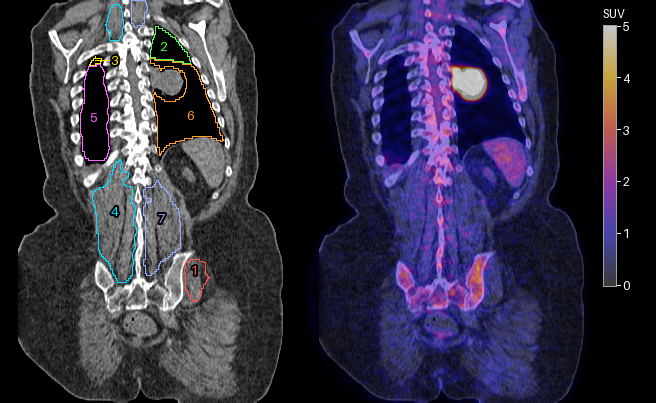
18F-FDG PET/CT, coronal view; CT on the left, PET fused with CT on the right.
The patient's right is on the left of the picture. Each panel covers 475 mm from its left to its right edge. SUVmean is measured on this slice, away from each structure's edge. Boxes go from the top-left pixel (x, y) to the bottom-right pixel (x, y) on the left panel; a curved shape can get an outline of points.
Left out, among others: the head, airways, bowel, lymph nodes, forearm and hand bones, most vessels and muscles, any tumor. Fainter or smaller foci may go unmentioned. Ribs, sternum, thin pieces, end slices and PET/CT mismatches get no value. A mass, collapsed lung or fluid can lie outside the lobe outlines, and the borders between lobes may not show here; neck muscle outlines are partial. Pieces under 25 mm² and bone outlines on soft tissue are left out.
The plane lies in the back part of the trunk.
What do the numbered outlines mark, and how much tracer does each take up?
1: left gluteus medius, SUVmean 0.7
2: left upper lobe, SUVmean 0.6
3: right upper lobe
4: right deep back muscles, SUVmean 1.0
5: right lower lobe, SUVmean 0.6
6: left lower lobe, SUVmean 0.5
7: left deep back muscles, SUVmean 1.0
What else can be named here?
Left kidney: (182, 167) to (194, 181)
Spleen: (182, 139) to (224, 186); SUVmean 1.9
Left gluteus maximus: (161, 291) to (238, 395); SUVmean 0.6
Right gluteus maximus: (79, 276) to (118, 381); SUVmean 0.6
Left ilium: (164, 251) to (191, 308); SUVmean 2.6
Right ilium: (95, 261) to (112, 293); SUVmean 2.1
Sacrum: (107, 268) to (167, 312); SUVmean 1.9
Left clavicle: (184, 0) to (201, 5)
Left scapula: outline (201, 19) (203, 19) (204, 21) (203, 38) (206, 51) (208, 52) (215, 68) (222, 71) (225, 90) (225, 98) (223, 100) (218, 100) (216, 96) (217, 88) (213, 78) (213, 71) (204, 48) (203, 41) (199, 34) (189, 25) (187, 25) (189, 22) (195, 24) and (206, 0) to (221, 6); SUVmean 1.8
Right scapula: outline (49, 32) (55, 32) (59, 44) (67, 51) (80, 41) (68, 58) (67, 78) (65, 81) (66, 58) (63, 52) (52, 42); SUVmean 1.5
Vertebrae (parts of 17 levels): (123, 0) to (128, 3) and (124, 9) to (128, 18) and (146, 15) to (148, 18) and (124, 22) to (131, 31) and (138, 26) to (145, 35) and (123, 32) to (137, 42) and (110, 41) to (142, 55) and (113, 52) to (125, 66) and (132, 52) to (139, 61) and (119, 66) to (126, 76) and (136, 67) to (142, 78) and (120, 81) to (128, 91) and (138, 81) to (145, 93) and (120, 94) to (130, 110) and (141, 96) to (146, 106) and (118, 107) to (133, 128) and (141, 111) to (147, 119) and (120, 122) to (150, 145) and (122, 142) to (149, 164) and (132, 157) to (150, 185) and (124, 161) to (128, 170) and (146, 176) to (150, 185) and (135, 187) to (140, 201) and (136, 208) to (140, 226) and (137, 229) to (142, 245) and (135, 244) to (140, 260); SUVmean 2.0
Right ribs: outline (107, 43) (109, 45) (108, 51) (104, 50) (94, 53) (77, 65) (77, 60) (84, 52) (92, 51) (99, 45) (106, 45) and (103, 56) to (113, 65) and (106, 69) to (116, 78) and (73, 71) to (84, 81) and (108, 81) to (118, 91) and (70, 86) to (81, 96) and (110, 94) to (120, 106) and (72, 99) to (81, 110) and (110, 112) to (119, 119) and (70, 116) to (78, 126) and (110, 127) to (119, 138) and (71, 133) to (79, 143) and (107, 150) to (117, 164) and (75, 156) to (81, 164) and (84, 174) to (97, 185)
Left ribs: (159, 19) to (163, 21) and (146, 28) to (153, 35) and (178, 39) to (187, 48) and (143, 39) to (149, 46) and (142, 52) to (148, 57) and (191, 58) to (200, 68) and (142, 62) to (147, 70) and (201, 75) to (207, 83) and (144, 77) to (148, 85) and (207, 90) to (214, 98) and (146, 92) to (151, 100) and (212, 103) to (219, 111) and (148, 105) to (153, 117) and (218, 118) to (223, 126) and (151, 124) to (156, 130) and (224, 139) to (228, 147) and (151, 146) to (155, 151) and (226, 167) to (231, 175) and (157, 167) to (159, 170) and (212, 191) to (217, 198)
An area of increased uptake lies in the left lung field, in or next to the left lower lobe, covering (149, 66) to (185, 100); peak above SUV 5, the top of the scale.